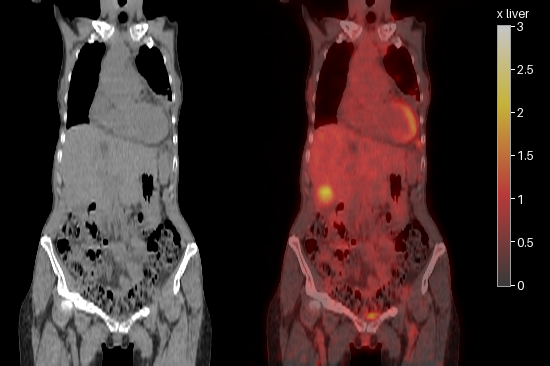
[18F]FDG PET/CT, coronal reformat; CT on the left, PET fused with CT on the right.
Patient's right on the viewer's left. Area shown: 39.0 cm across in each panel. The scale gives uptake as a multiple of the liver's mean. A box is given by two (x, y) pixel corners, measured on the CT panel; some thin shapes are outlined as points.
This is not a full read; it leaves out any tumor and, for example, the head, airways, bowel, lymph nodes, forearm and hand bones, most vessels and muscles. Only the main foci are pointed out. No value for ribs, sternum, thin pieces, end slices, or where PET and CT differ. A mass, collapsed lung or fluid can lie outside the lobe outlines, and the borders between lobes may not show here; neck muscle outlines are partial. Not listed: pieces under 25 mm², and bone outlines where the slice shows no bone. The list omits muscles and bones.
The plane lies in the front part of the trunk.
Urinary bladder: (115, 313)-(131, 318). Liver (62, 125)-(156, 205): here 1.0 times the whole liver's mean away from the focus. Right middle lobe, (67, 81)-(96, 124), mean uptake 0.3 times the liver's. The left upper lobe is at (136, 44)-(170, 99), mean uptake 0.4 times the liver's. Right upper lobe, (71, 41)-(104, 83), mean uptake 0.3 times the liver's. Pancreas: (103, 178)-(121, 202). Spleen: (158, 153)-(170, 184). The stomach is at (135, 169)-(159, 209), mean uptake 0.6 times the liver's. Left thyroid lobe: (125, 0)-(129, 8). Right thyroid lobe: (113, 0)-(118, 12). Myocardium, outline (134, 100) (148, 100) (149, 103) (154, 103) (155, 106) (160, 106) (162, 109) (168, 122) (168, 130) (163, 140) (160, 140) (159, 143) (148, 143) (147, 140) (141, 140) (125, 124) (123, 113) (128, 113) (129, 116) (132, 116) (134, 124) (141, 135) (145, 135) (146, 138) (152, 138) (153, 141) (163, 137) (165, 125) (157, 109) (151, 108) (150, 105) (145, 105) (144, 108) (136, 108), mean uptake 0.7 times the liver's. Right atrium, (89, 88)-(115, 127), mean uptake 0.8 times the liver's. Left ventricle, (125, 103)-(164, 140), mean uptake 0.9 times the liver's. Right ventricle outline (116, 109) (119, 109) (119, 112) (122, 113) (126, 127) (132, 131) (133, 135) (137, 135) (140, 140) (131, 140) (130, 137) (113, 134) (109, 125) (114, 121): mean uptake 0.7 times the liver's. Aorta, (100, 44)-(129, 105), mean uptake 0.8 times the liver's. Left external iliac or femoral artery at (155, 288)-(159, 293). Right iliac artery at (78, 278)-(80, 284). The left external iliac or femoral vein is at (152, 294)-(157, 302). Right external iliac or femoral vein at (80, 285)-(83, 293). Main pulmonary artery, (124, 69)-(142, 96), mean uptake 0.8 times the liver's.
There is a focus of increased uptake over the liver (peak uptake 2.1 times the liver's mean), at (74, 188)-(80, 193).